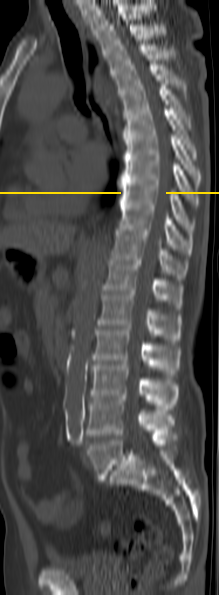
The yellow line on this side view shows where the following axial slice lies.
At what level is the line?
The line crosses the T9 vertebral body.
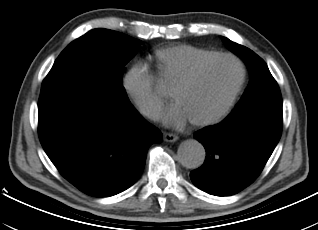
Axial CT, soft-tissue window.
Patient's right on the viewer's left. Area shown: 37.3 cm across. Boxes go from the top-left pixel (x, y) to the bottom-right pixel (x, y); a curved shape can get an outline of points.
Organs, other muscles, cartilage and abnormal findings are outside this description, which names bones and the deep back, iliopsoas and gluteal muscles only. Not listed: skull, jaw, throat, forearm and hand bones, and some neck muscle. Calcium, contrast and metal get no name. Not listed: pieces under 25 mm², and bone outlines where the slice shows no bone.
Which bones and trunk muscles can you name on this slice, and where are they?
The part of T8 is at (158, 197) to (165, 210). T9 vertebra: (140, 149) to (185, 199). Left 5th rib at (231, 34) to (242, 43). Left 6th rib at (268, 62) to (282, 84). The left 7th rib is at (283, 102) to (290, 126). Left 8th rib: (264, 146) to (280, 176). Left 9th rib at outline (178, 177) (211, 196) (218, 198) (235, 196) (236, 199) (229, 203) (214, 203) (198, 198) (178, 181). Right 6th rib at (39, 58) to (53, 80). Right 7th rib at (30, 103) to (37, 129). The right 8th rib is at (39, 152) to (58, 179). The right 9th rib is at outline (131, 187) (134, 189) (132, 194) (118, 201) (110, 203) (100, 201) (120, 194). Sternum: (148, 26) to (158, 37). Left deep back muscles: (167, 197) to (202, 212). Right deep back muscles: (126, 198) to (156, 211).